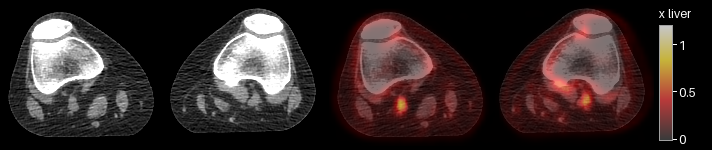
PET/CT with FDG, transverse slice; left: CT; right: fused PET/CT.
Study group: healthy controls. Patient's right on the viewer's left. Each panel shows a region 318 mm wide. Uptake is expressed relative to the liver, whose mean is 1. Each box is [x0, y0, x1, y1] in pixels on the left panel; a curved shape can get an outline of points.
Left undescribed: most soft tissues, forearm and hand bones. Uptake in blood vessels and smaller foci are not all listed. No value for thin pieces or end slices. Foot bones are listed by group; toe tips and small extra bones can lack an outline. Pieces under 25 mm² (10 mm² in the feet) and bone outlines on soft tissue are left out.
Level of the knees.
Anatomy and uptake:
- Left femur: [214, 32, 290, 94]; mean uptake 0.1 times the liver's
- Right femur: [31, 36, 103, 94]; mean uptake 0.1 times the liver's
- Left patella: [244, 14, 282, 34]; mean uptake 0.1 times the liver's
- Right patella: [32, 19, 71, 39]; mean uptake 0.1 times the liver's